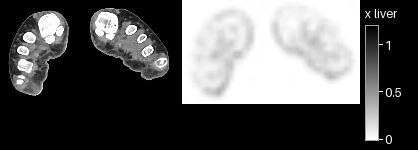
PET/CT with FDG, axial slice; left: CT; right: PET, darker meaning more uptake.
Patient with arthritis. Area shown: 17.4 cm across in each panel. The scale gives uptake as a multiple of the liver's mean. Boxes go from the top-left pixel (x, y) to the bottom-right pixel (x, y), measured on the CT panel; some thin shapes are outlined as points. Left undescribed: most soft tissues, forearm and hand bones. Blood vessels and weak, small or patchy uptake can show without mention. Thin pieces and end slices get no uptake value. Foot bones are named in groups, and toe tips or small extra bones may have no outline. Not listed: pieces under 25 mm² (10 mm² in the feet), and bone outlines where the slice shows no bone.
Ankle or foot level.
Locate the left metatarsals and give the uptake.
At (95, 11) to (117, 38) and (125, 25) to (147, 43) and (141, 45) to (153, 57) and (157, 56) to (167, 67); about 0.0 x liver.
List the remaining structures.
Right metatarsals: (39, 13) to (62, 43) and (19, 58) to (31, 72) and (23, 31) to (36, 43) and (17, 45) to (28, 55) and (16, 76) to (25, 86); about 0.1 x liver